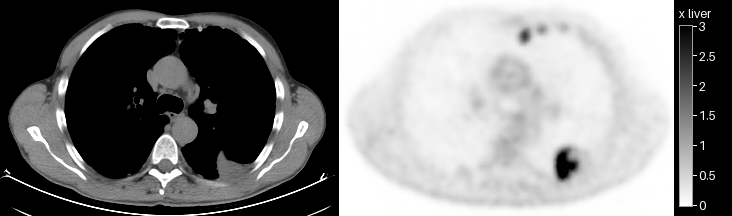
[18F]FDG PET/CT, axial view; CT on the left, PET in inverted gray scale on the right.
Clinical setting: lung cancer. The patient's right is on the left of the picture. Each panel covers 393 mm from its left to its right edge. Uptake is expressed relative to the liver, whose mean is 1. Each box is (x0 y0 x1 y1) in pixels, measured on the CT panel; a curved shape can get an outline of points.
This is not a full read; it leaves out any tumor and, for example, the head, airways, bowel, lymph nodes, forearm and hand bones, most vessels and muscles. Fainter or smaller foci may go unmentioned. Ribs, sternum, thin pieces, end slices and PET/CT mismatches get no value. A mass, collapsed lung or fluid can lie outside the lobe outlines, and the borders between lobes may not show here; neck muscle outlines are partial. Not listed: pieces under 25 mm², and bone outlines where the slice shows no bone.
The slice passes through the chest.
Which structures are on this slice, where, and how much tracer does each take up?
Structures:
Left lower lobe: (182 141 218 177); mean uptake 0.3 times the liver's
Right lower lobe: outline 152,142 149,153 136,171 114,177 100,172 135,159 and (161 117 168 132)
Left upper lobe: (179 27 274 166); mean uptake 0.2 times the liver's
Right upper lobe: (65 24 176 171); mean uptake 0.2 times the liver's
Aorta: (155 56 187 87) and (171 117 197 144); mean uptake 0.7 times the liver's
Left deep back muscles: (168 178 197 196); mean uptake 0.6 times the liver's
Right deep back muscles: (132 177 158 194); mean uptake 0.5 times the liver's
Left scapula: outline 302,121 307,124 307,127 302,135 296,137 292,141 288,151 283,157 275,162 259,177 258,176 260,172 264,168 267,167 273,161 280,158 287,151 297,131 298,126
Right scapula: outline 33,126 38,128 50,151 69,166 78,169 84,177 57,160 42,141 34,139 28,131 28,128
Sternum: (157 17 187 28)
Vertebra: (152 135 177 163) and (149 170 180 186); mean uptake 0.8 times the liver's
Right ribs: (81 30 104 53) and (59 78 67 94) and (56 110 65 130) and (67 145 83 168)
Left ribs: (246 37 264 56) and (275 79 283 98) and (273 113 282 130) and (253 145 271 170)
There is a focus of increased uptake in the left lung field, in or next to the left upper lobe (peak above 3 times the liver's mean, the top of the scale), at (215 148 239 181). A focus of increased uptake lies in the chest, left of the midline, next to the left upper lobe and the sternum, at (181 29 190 41); peak uptake 2.3 times the liver's mean.